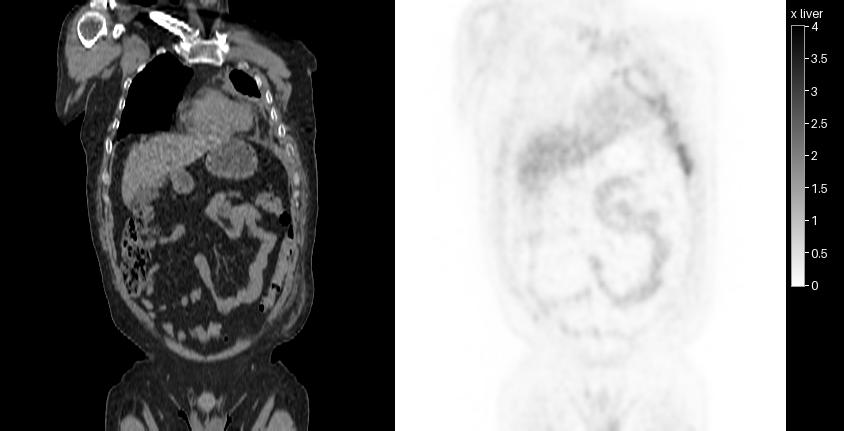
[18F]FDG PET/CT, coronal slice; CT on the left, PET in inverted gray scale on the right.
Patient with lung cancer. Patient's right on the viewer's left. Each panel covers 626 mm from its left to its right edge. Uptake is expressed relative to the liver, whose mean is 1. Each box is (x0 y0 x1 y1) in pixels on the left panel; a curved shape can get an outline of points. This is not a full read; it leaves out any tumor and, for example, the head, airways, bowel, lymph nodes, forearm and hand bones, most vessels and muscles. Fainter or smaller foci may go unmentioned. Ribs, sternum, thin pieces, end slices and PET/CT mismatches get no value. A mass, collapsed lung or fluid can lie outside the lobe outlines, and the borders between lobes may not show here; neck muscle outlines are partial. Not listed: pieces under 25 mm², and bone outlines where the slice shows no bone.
The plane lies in the front part of the trunk.
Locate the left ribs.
At (256 78 260 86) and (266 91 271 102) and (271 109 276 118) and (279 125 284 133).
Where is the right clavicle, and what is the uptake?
Outline 151,12 163,12 163,15 168,16 169,19 182,22 191,31 197,31 197,36 194,37 194,40 182,40 180,33 169,30 164,24 160,24 159,21 151,18 and (110 0 115 8); about 0.3 x liver.
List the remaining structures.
Left ventricle: (236 112 249 127)
Liver: (121 134 226 205); mean uptake on this slice 0.9 times the whole liver's mean
Right ribs: (157 50 164 55) and (138 66 144 71) and (124 78 130 86) and (120 100 124 108) and (113 119 118 127) and (106 141 111 152) and (103 172 106 177)
Left clavicle: (216 34 225 43)
Upper lobe of the left lung: (230 72 260 96); about 0.4 x liver
Heart muscle: (227 103 253 130)
Middle lobe of the right lung: (117 87 180 136); about 0.3 x liver
Gallbladder: (133 187 158 202); about 0.5 x liver
Sternum: (186 37 225 65)
Right scapula: (91 0 109 21) and (111 22 122 36); about 0.4 x liver
Stomach with its contents: (205 137 257 180) and (170 169 193 193); about 0.2 x liver
Right humerus: (78 12 106 46); about 0.2 x liver
Right ventricle: (184 87 233 133); about 0.7 x liver
Upper lobe of the right lung: (129 53 192 90); about 0.2 x liver